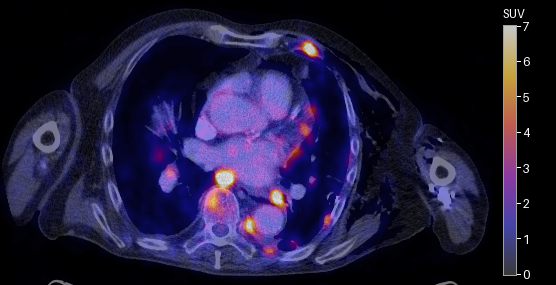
[18F]FDG PET/CT, axial slice; PET fused with CT.
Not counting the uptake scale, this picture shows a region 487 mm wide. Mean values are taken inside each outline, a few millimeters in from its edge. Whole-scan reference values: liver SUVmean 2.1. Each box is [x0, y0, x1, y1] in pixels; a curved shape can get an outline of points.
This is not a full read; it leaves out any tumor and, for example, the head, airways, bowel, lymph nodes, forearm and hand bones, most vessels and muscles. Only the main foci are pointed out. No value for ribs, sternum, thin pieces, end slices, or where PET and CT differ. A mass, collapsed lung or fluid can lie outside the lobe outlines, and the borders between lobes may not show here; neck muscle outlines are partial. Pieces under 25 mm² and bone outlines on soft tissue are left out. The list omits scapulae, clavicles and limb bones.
The slice passes through the chest.
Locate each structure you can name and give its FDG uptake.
[{"structure": "left lower lobe", "location": "[283, 179, 340, 243] and [279, 241, 294, 248]", "uptake": "SUVmean 0.8, well below the liver"}, {"structure": "right lower lobe", "location": "[115, 158, 213, 237]", "uptake": "SUVmean 0.7, well below the liver"}, {"structure": "right middle lobe", "location": "[114, 45, 223, 169]", "uptake": "SUVmean 0.6, well below the liver"}, {"structure": "left upper lobe", "location": "[281, 59, 348, 186]", "uptake": "SUVmean 0.8 away from the focus, well below the liver"}, {"structure": "right upper lobe", "location": "[152, 36, 247, 63]"}, {"structure": "left atrium", "location": "[214, 138, 282, 181]", "uptake": "SUVmean 2.0, similar to the liver"}, {"structure": "right atrium", "location": "[206, 93, 213, 104]"}, {"structure": "aorta", "location": "[209, 95, 262, 132] and [254, 204, 283, 235]", "uptake": "SUVmean 1.8, similar to the liver"}, {"structure": "junction of the right ventricular outflow tract and the main pulmonary artery", "location": "[248, 72, 291, 115]", "uptake": "SUVmean 1.6, below the liver"}, {"structure": "left deep back muscles", "location": "[223, 249, 262, 266]", "uptake": "SUVmean 0.8"}, {"structure": "right deep back muscles", "location": "[178, 245, 213, 263]", "uptake": "SUVmean 1.0"}, {"structure": "sternum", "location": "[221, 29, 270, 46]"}, {"structure": "vertebrae (parts of two levels)", "location": "[184, 188, 253, 258] and [215, 250, 220, 268]", "uptake": "SUVmean 1.9 away from the focus"}, {"structure": "right ribs", "location": "[124, 42, 152, 75] and [104, 113, 113, 132] and [103, 147, 111, 166] and [109, 184, 120, 211] and [138, 238, 167, 249]"}, {"structure": "left ribs", "location": "[345, 88, 354, 124] and [351, 139, 359, 155] and [348, 167, 356, 184] and [331, 199, 344, 224] and [279, 245, 314, 260]"}]
Focal uptake in the chest, left of the midline, next to the aorta and the left lower lobe, at [269, 188, 287, 210]: peak above SUV 7, the top of the scale. A focus of increased uptake lies in the chest, near the midline, next to the spine and the right lower lobe, at [205, 174, 232, 198]; peak above SUV 7, the top of the scale. Focal uptake in the chest, left of the midline, at [297, 40, 319, 58]: peak above SUV 7, the top of the scale. A focus of increased uptake lies in the chest, left of the midline, next to the aorta and the spine, at [241, 215, 257, 236]; peak above SUV 7, the top of the scale. There is a focus of increased uptake in the spine (peak SUV 5.4 in this picture), at [207, 191, 217, 209]. Focal uptake in the chest, left of the midline, next to the left lower lobe and a left rib, at [323, 214, 331, 225]: peak SUV 4.8 in this picture.